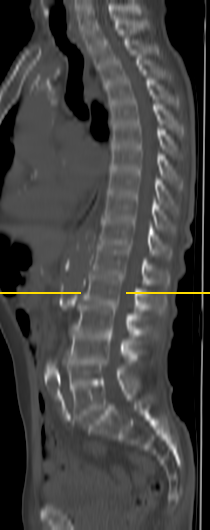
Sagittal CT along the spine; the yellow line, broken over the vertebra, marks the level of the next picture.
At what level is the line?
The line crosses the L1 vertebral body.
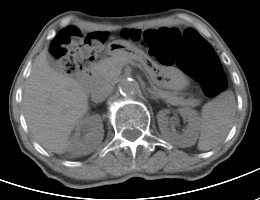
CT, axial slice, soft-tissue window.
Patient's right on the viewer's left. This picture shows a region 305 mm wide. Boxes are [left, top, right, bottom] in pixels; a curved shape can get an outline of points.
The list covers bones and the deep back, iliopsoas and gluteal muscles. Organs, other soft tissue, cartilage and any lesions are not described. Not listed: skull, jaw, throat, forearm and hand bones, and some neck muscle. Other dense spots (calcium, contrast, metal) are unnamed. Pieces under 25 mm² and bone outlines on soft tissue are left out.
| Structure | Location |
|---|---|
| L1 vertebra | [101, 101, 170, 158] |
| left 8th rib | [222, 54, 229, 63] |
| left 9th rib | [233, 73, 239, 83] |
| left 10th rib | [238, 97, 241, 108] |
| left 11th rib | [226, 128, 234, 141] |
| left 12th rib | [199, 152, 211, 157] |
| right 8th rib | [24, 62, 29, 76] |
| right 9th rib | [16, 89, 20, 101] |
| right 10th rib | [20, 116, 26, 131] |
| right 11th rib | [34, 144, 47, 156] |
| right 12th rib | [64, 161, 80, 166] |
| left deep back muscles | [138, 150, 190, 171] |
| right deep back muscles | [79, 153, 129, 175] |